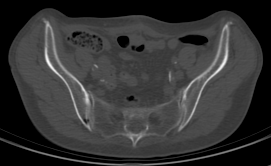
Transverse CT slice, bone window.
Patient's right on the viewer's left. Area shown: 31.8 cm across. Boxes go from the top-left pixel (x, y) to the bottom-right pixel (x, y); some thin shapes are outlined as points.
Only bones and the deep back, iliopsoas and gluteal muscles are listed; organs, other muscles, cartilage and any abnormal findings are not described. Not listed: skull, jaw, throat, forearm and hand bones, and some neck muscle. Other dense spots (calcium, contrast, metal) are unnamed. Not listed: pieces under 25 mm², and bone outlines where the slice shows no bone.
The slice passes through the pelvis.
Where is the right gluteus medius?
Outline (22, 41) (28, 42) (38, 68) (69, 98) (72, 106) (70, 114) (63, 113) (40, 97) (22, 75) (17, 59) (18, 47).
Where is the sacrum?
At (90, 92) to (181, 146).
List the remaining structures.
Right iliac bone: outline (43, 19) (52, 29) (60, 62) (88, 94) (90, 129) (79, 119) (65, 83) (46, 63)
Right paraspinal muscles: (107, 136) to (129, 145)
Left gluteus medius: outline (243, 41) (248, 42) (254, 52) (252, 69) (228, 93) (215, 99) (204, 111) (197, 114) (199, 102) (205, 92) (237, 65)
Left gluteus maximus: outline (226, 100) (230, 101) (230, 105) (216, 125) (198, 136) (177, 140) (199, 118)
Right gluteus minimus: outline (39, 28) (43, 57) (59, 81) (47, 74) (36, 60) (32, 41)
Left iliopsoas muscle: (177, 47) to (214, 77)
Right gluteus maximus: outline (39, 102) (91, 133) (99, 142) (80, 140) (58, 131) (40, 112)
Left paraspinal muscles: (142, 138) to (158, 145)
Left gluteus minimus: outline (232, 30) (235, 30) (242, 40) (238, 58) (229, 71) (211, 81) (227, 62) (229, 35)
Left iliac bone: outline (227, 22) (231, 22) (227, 60) (204, 85) (190, 119) (178, 131) (182, 91) (213, 62)
Right iliopsoas muscle: (55, 38) to (92, 78)